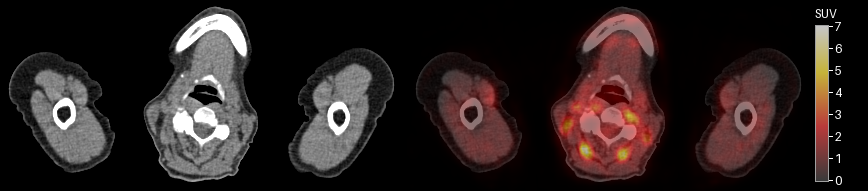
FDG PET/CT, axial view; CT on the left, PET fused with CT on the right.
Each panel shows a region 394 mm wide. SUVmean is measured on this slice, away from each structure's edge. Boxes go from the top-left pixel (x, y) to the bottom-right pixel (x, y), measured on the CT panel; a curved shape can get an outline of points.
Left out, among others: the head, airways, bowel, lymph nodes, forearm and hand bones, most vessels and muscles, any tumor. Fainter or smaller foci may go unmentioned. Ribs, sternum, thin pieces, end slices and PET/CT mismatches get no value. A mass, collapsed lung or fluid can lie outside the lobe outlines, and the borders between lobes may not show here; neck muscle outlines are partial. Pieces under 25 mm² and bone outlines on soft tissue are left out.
Level of the middle cervical spine.
[{"structure": "left humerus", "location": "(328, 101) to (349, 135)", "uptake": "SUVmean 0.6"}, {"structure": "right humerus", "location": "(53, 98) to (74, 129)", "uptake": "SUVmean 0.5"}, {"structure": "cervical vertebrae (parts of two levels)", "location": "(194, 106) to (213, 122) and (173, 114) to (192, 130) and (176, 119) to (195, 136) and (194, 125) to (229, 145)"}]
Focal uptake at the level of the middle of the neck, right of the midline, behind the spine, at (172, 141) to (186, 159): peak SUV 6.8 in this picture. Focal uptake at the level of the middle of the neck, left of the midline, behind the spine, at (209, 145) to (223, 161): peak SUV 5.8 in this picture. Focal uptake at the level of the middle of the neck, left of the midline, next to the spine, at (215, 108) to (232, 126): peak SUV 5.2 in this picture. A focus of increased uptake lies at the level of the middle of the neck, far right of the midline, at (154, 117) to (166, 133); peak SUV 4.2 in this picture. Focal uptake at the level of the middle of the neck, right of the midline, next to the spine, at (182, 102) to (193, 112): peak SUV 3.5 in this picture. Focal uptake at the level of the middle of the neck, left of the midline, beside the spine, at (233, 131) to (243, 143): peak SUV 3.4 in this picture. At the edge of a vertebra, degenerative change or muscle can take up FDG; infection, inflammation or a tumor can look the same.